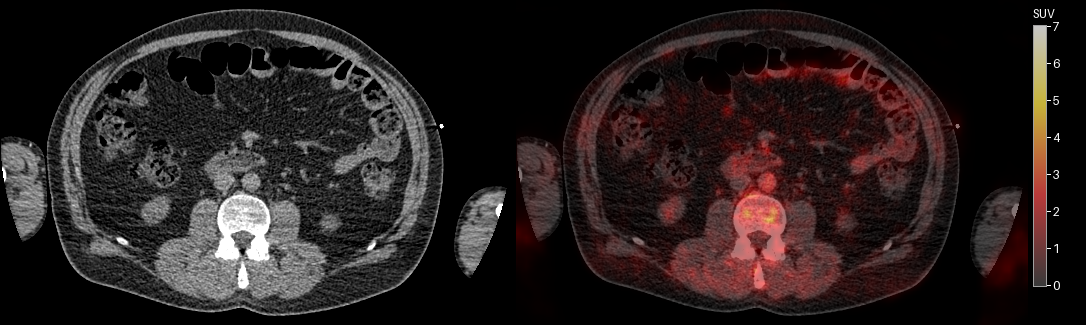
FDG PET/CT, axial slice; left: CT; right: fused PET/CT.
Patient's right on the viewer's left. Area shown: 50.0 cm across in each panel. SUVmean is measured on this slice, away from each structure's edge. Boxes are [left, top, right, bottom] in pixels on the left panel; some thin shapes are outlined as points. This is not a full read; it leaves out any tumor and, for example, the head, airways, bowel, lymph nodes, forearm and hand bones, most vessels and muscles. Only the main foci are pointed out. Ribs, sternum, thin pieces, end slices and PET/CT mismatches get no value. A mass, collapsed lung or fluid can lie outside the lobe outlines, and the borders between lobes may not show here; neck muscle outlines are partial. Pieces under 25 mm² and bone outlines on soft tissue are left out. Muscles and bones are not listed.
The slice passes through the abdomen.
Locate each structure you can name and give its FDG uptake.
Left kidney: [321, 215, 337, 230]. Right kidney: [141, 195, 168, 223]. Aorta [241, 172, 260, 190]: SUVmean 2.4. Inferior vena cava [214, 174, 234, 190]: SUVmean 0.8.